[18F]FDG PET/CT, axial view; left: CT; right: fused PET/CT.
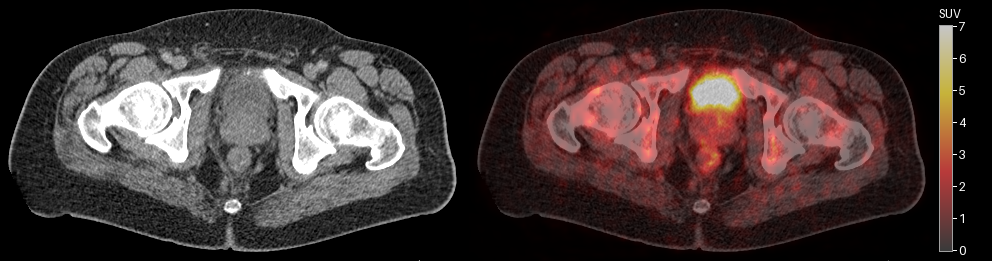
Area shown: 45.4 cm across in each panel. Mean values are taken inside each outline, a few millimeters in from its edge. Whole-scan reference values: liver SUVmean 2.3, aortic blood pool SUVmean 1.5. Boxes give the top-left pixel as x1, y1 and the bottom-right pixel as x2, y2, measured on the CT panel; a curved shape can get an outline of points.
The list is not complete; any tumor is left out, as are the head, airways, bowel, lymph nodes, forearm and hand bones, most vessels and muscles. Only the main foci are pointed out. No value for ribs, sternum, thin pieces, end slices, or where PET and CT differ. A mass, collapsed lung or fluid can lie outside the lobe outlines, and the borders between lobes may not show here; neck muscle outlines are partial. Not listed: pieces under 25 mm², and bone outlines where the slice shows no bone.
Pelvic level.
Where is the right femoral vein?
At x1=171 y1=55 x2=186 y2=68.
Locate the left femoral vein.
At x1=304 y1=63 x2=318 y2=79.
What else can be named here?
Left femoral artery: x1=318 y1=60 x2=327 y2=70
Right femur: x1=78 y1=82 x2=171 y2=151; mean SUV 1.3
Right acetabulum, superior pubic ramus and ischium: outline 218,68 220,77 215,87 206,93 199,91 190,98 186,159 183,162 170,161 163,151 145,142 142,136 163,131 181,114 178,98 162,83 171,78 206,74; mean SUV 1.7
Right gluteus medius: x1=64 y1=95 x2=79 y2=126; mean SUV 1.0
Left acetabulum, superior pubic ramus and ischium: outline 267,68 317,95 304,115 304,124 310,126 314,134 318,131 334,143 335,151 321,157 310,173 299,173 293,165 294,117 298,113 298,101 292,96 279,97 271,93 256,71; mean SUV 1.7
Right iliopsoas muscle: x1=127 y1=57 x2=159 y2=75; mean SUV 1.3
Left gluteus maximus: x1=257 y1=170 x2=408 y2=225; mean SUV 0.7
Left iliopsoas muscle: x1=328 y1=68 x2=371 y2=108; mean SUV 1.2
Right femoral artery: x1=162 y1=52 x2=170 y2=62
Right gluteus maximus: outline 67,140 95,157 144,168 188,183 199,193 208,215 196,217 134,188 76,169 62,153; mean SUV 0.8
Left femur: x1=313 y1=96 x2=404 y2=170; mean SUV 0.9
Bladder: x1=221 y1=76 x2=271 y2=115; peak above the display maximum of SUV 7
Coccyx or lowest sacrum: x1=225 y1=200 x2=240 y2=211